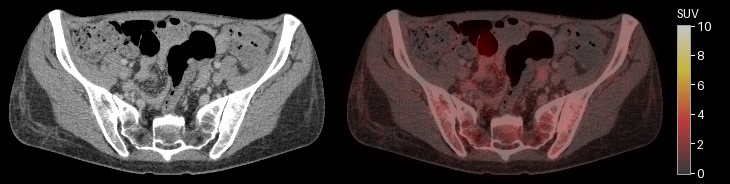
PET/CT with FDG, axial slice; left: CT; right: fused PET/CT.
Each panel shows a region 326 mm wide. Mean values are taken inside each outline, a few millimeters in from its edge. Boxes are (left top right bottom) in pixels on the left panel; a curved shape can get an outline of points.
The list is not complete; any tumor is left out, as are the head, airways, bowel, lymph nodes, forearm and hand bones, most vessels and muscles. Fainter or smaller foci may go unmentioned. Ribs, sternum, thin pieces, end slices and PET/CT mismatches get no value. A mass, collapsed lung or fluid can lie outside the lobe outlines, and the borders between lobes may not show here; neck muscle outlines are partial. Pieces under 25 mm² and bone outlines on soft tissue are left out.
Pelvis.
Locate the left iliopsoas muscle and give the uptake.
Outline 279,35 280,47 269,67 252,83 233,89 219,72 222,59 232,58 239,74 243,75 270,52; mean SUV 0.7.
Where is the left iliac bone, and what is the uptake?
Outline 285,15 300,22 290,39 286,60 253,91 232,143 218,157 210,157 211,148 219,138 219,125 227,104 225,98 258,81 273,63 281,47; mean SUV 1.6.
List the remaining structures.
Left iliac artery: (214 61 219 67)
Right iliac artery: (120 59 126 64)
Right gluteus medius: outline 33,41 39,42 46,63 89,105 95,126 80,123 37,81 28,55; mean SUV 0.7
Right paraspinal muscles: (136 150 161 161)
Right iliopsoas muscle: (68 44 121 87); mean SUV 0.6
Left gluteus minimus: (279 64 287 74)
Left iliac vein: (213 71 223 84)
Right iliac bone: outline 53,10 59,11 62,37 76,69 115,98 113,103 118,110 116,130 127,155 120,155 111,146 97,121 87,90 60,63 53,25 48,17; mean SUV 1.5
Sacrum: (116 99 224 160); mean SUV 1.5
Right gluteus minimus: outline 47,27 50,27 52,33 56,58 78,82 79,89 65,80 48,61 43,50 43,33
Left gluteus medius: outline 301,42 310,51 306,75 275,109 242,132 240,127 248,108 270,82 290,69; mean SUV 0.7
Right iliac vein: (119 67 130 78)
Right gluteus maximus: outline 53,104 80,124 96,131 109,145 110,152 102,151 59,121 54,115; mean SUV 0.5
Left paraspinal muscles: (177 152 199 160)
Left gluteus maximus: outline 273,116 276,116 276,123 267,134 234,149 234,144 242,133; mean SUV 0.5